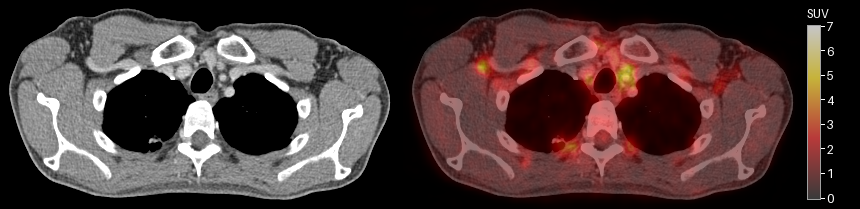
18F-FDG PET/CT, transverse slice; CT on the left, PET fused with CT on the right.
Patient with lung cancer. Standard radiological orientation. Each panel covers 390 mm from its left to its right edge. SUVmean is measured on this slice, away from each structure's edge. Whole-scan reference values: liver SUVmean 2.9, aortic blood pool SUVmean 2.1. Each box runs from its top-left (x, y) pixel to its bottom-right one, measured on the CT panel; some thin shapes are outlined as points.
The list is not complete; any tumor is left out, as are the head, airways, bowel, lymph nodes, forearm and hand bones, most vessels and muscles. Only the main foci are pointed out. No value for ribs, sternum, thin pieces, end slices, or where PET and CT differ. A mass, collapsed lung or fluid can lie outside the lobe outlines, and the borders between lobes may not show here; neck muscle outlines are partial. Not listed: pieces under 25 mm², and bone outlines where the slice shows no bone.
Chest.
Anatomy and uptake:
Upper lobe of the left lung: (214, 74) to (296, 153); mean SUV 0.7, well below the liver
Upper lobe of the right lung: (103, 71) to (188, 152); mean SUV 0.7, well below the liver
Left lobe of the thyroid: (205, 54) to (223, 69)
Left paraspinal muscles: (203, 156) to (235, 178); mean SUV 1.1
Right paraspinal muscles: (159, 154) to (192, 178); mean SUV 1.4
Left clavicle: (218, 36) to (255, 62); mean SUV 1.4
Right clavicle: (150, 36) to (193, 65); mean SUV 1.1
Left scapula: outline (359, 105) (362, 113) (348, 123) (337, 152) (338, 162) (349, 169) (344, 177) (336, 178) (333, 161) (324, 157) (287, 175) (284, 173) (334, 144) (343, 129) (343, 111); mean SUV 0.9
Right scapula: outline (39, 94) (58, 101) (56, 125) (59, 132) (70, 143) (92, 154) (103, 164) (106, 173) (85, 155) (71, 150) (60, 156) (56, 169) (45, 163) (46, 158) (58, 151) (59, 143) (52, 113) (38, 101); mean SUV 0.8
Vertebrae (parts of two levels): (188, 102) to (212, 110) and (185, 109) to (213, 138) and outline (182, 143) (190, 146) (194, 151) (201, 151) (209, 145) (216, 145) (219, 150) (201, 163) (197, 173) (193, 159) (180, 152) (179, 145); mean SUV 2.0
Right ribs: (114, 68) to (139, 84) and (94, 91) to (105, 110) and (96, 133) to (115, 152)
Left ribs: (265, 74) to (289, 90) and (297, 100) to (309, 118) and (288, 134) to (307, 153)
Focal uptake in the chest, left of the midline, next to the left lobe of the thyroid, at (214, 65) to (230, 84): SUV up to 5.4 here.